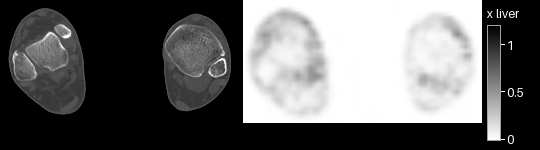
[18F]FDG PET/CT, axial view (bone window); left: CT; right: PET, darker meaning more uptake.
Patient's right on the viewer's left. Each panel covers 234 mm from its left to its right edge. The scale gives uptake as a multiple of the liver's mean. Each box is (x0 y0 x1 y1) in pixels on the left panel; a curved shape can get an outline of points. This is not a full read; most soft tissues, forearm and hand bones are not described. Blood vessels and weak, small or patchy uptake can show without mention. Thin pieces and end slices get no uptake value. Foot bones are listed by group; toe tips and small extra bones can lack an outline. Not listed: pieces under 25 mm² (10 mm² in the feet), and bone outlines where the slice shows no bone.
Ankle or foot level.
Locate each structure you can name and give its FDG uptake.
The left fibula is at (207 58 227 76), mean uptake 0.1 times the liver's. Right fibula, (12 51 38 80), mean uptake 0.1 times the liver's. Left tibia, (165 24 224 76), mean uptake 0.1 times the liver's. Right tibia: (53 24 71 47). Right tarsal bones, (24 30 69 70), mean uptake 0.1 times the liver's.